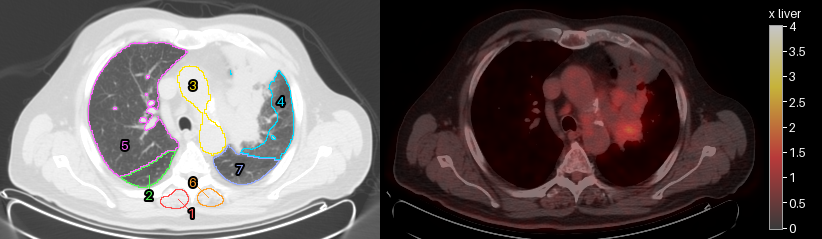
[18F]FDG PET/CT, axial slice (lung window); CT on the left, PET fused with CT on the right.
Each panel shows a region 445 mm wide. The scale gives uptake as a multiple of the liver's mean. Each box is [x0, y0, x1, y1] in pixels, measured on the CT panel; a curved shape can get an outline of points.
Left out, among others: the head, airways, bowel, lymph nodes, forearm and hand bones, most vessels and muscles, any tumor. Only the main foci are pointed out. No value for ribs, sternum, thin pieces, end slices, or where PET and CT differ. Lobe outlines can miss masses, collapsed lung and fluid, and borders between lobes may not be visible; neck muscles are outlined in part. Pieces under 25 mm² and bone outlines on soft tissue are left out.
Thoracic level.
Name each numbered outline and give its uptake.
1: right deep back muscles, mean uptake 0.4 times the liver's
2: right lower lobe, mean uptake 0.2 times the liver's
3: aorta, mean uptake 0.7 times the liver's
4: left upper lobe, mean uptake 0.2 times the liver's
5: right upper lobe, mean uptake 0.2 times the liver's
6: left deep back muscles, mean uptake 0.3 times the liver's
7: left lower lobe, mean uptake 0.3 times the liver's
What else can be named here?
Pulmonary artery: [225, 115, 231, 124]
Left scapula: outline 321,146 330,148 330,152 327,155 320,156 307,172 281,188 276,198 269,197 273,191 310,168
Right scapula: outline 61,155 66,157 71,170 80,180 101,190 113,205 110,206 107,199 97,189 76,179 67,167 58,166 54,157
Sternum: [175, 30, 205, 49]
Vertebrae (parts of two levels): [178, 144, 205, 172] and [196, 169, 203, 171] and [196, 178, 204, 183] and [179, 179, 187, 183] and [176, 180, 206, 199] and [165, 190, 171, 195]; mean uptake 0.6 times the liver's
Right ribs: outline 111,51 86,94 87,82 94,67 105,54 and outline 82,130 85,130 88,134 99,159 100,170 88,154 and outline 174,168 178,173 176,178 159,196 130,195 133,192 149,190 158,186 172,175
Left ribs: [248, 43, 263, 54] and [292, 89, 301, 121] and outline 291,150 293,152 291,158 284,170 276,179 268,183 273,171 and [206, 170, 231, 194]
There is a focus of increased uptake in the chest, left of the midline (peak uptake 1.8 times the liver's mean), at [238, 125, 252, 135].